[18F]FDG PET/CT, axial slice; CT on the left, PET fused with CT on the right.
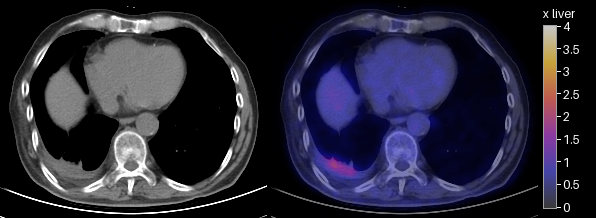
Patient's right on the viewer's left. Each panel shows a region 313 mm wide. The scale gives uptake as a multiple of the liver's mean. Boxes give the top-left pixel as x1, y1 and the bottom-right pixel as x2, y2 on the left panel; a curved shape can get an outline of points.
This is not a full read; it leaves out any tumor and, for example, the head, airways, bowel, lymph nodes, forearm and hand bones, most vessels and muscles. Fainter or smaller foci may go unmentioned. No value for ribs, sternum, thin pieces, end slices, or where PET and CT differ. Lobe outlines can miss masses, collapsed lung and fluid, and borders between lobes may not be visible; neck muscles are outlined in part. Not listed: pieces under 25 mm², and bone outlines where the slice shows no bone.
Lower chest and upper abdomen.
[{"structure": "liver", "location": "x1=46 y1=69 x2=85 y2=126", "uptake": "mean uptake on this slice 1.0 times the whole liver's mean"}, {"structure": "left lower lobe", "location": "x1=150 y1=78 x2=236 y2=184", "uptake": "mean uptake 0.2 times the liver's"}, {"structure": "right lower lobe", "location": "outline 54,68 46,76 41,88 41,100 46,116 56,128 68,135 92,114 103,115 117,123 98,172 83,184 68,184 50,166 68,178 83,180 90,174 85,165 64,154 49,151 45,158 44,140 33,109 31,82 37,72 39,74", "uptake": "mean uptake 0.3 times the liver's"}, {"structure": "right middle lobe", "location": "outline 79,31 103,33 78,47 83,50 81,66 85,85 72,67 76,52 70,53 58,66 35,73 56,40", "uptake": "mean uptake 0.2 times the liver's"}, {"structure": "left upper lobe", "location": "outline 178,28 196,32 226,64 231,77 205,82 179,94 188,75 188,58 177,40 156,35 157,32", "uptake": "mean uptake 0.1 times the liver's"}, {"structure": "myocardium", "location": "outline 165,44 177,46 184,54 186,76 178,95 169,104 156,107 151,104 165,98 173,90 180,74 180,62 173,51 165,49 158,52 133,81 131,88 127,80 147,53 156,46"}, {"structure": "left atrium", "location": "x1=128 y1=90 x2=151 y2=107", "uptake": "mean uptake 0.6 times the liver's"}, {"structure": "right atrium", "location": "x1=83 y1=60 x2=125 y2=109", "uptake": "mean uptake 0.7 times the liver's"}, {"structure": "left ventricle", "location": "x1=132 y1=50 x2=179 y2=102", "uptake": "mean uptake 0.7 times the liver's"}, {"structure": "right ventricle", "location": "x1=101 y1=39 x2=155 y2=81", "uptake": "mean uptake 0.6 times the liver's"}, {"structure": "aorta", "location": "x1=136 y1=113 x2=159 y2=135", "uptake": "mean uptake 0.7 times the liver's"}, {"structure": "inferior vena cava", "location": "x1=101 y1=103 x2=118 y2=113"}, {"structure": "left deep back muscles", "location": "x1=134 y1=180 x2=171 y2=197", "uptake": "mean uptake 0.5 times the liver's"}, {"structure": "right deep back muscles", "location": "x1=97 y1=182 x2=126 y2=197", "uptake": "mean uptake 0.6 times the liver's"}, {"structure": "sternum", "location": "x1=115 y1=18 x2=141 y2=32"}, {"structure": "vertebrae (parts of two levels)", "location": "x1=108 y1=132 x2=155 y2=185 and x1=128 y1=179 x2=133 y2=191", "uptake": "mean uptake 0.7 times the liver's"}, {"structure": "right ribs", "location": "x1=34 y1=46 x2=46 y2=66 and x1=22 y1=83 x2=27 y2=96 and x1=27 y1=106 x2=31 y2=120 and x1=32 y1=131 x2=37 y2=150 and x1=42 y1=166 x2=64 y2=191 and x1=82 y1=180 x2=102 y2=191"}, {"structure": "left ribs", "location": "x1=204 y1=35 x2=221 y2=55 and x1=231 y1=68 x2=238 y2=83 and x1=236 y1=94 x2=242 y2=107 and x1=234 y1=116 x2=239 y2=132 and x1=217 y1=149 x2=231 y2=174 and x1=164 y1=178 x2=191 y2=190"}]